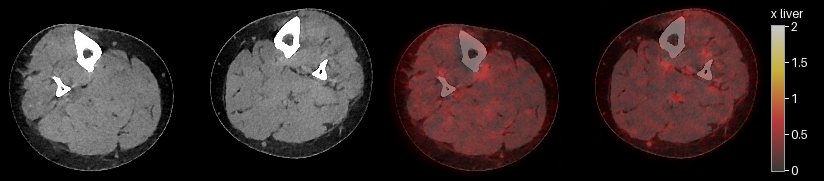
18F-FDG PET/CT, transverse slice; left: CT; right: fused PET/CT.
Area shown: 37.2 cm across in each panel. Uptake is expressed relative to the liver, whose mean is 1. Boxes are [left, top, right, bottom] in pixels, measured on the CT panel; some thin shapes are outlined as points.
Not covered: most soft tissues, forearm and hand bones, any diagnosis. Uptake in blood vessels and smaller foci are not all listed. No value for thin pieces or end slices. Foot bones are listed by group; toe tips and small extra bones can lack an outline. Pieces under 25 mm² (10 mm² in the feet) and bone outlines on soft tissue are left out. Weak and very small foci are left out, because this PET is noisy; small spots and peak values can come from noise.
Lower legs.
The left fibula is at [313, 60, 326, 81]. Right fibula: [54, 77, 68, 96]. Left tibia, [275, 17, 300, 58], mean uptake 0.1 times the liver's. Right tibia [74, 29, 100, 71]: mean uptake 0.1 times the liver's.